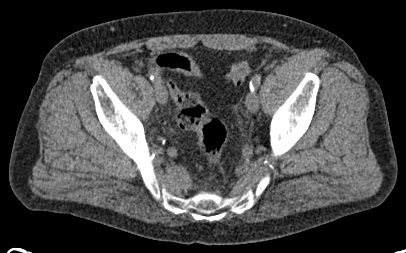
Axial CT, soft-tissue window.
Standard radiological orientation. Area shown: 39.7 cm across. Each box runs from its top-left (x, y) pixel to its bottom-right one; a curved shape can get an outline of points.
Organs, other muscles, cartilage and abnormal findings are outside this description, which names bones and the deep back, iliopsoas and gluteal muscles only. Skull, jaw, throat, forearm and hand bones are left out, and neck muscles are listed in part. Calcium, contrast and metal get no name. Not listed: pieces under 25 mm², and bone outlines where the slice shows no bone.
Pelvic level.
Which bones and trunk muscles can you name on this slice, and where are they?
Anatomy:
Left ilium: (271, 73) to (319, 154) and (256, 178) to (269, 194)
Right ilium: outline (97, 75) (141, 122) (147, 151) (153, 156) (152, 169) (158, 185) (155, 195) (143, 180) (134, 159) (106, 131) (97, 115) (96, 101) (91, 92) (91, 84)
Sacrum: (162, 189) to (253, 220)
Left gluteus maximus: (253, 169) to (378, 218)
Right gluteus maximus: (34, 165) to (166, 221)
Left gluteus medius: (288, 75) to (369, 175)
Right gluteus medius: (42, 87) to (127, 174)
Left gluteus minimus: (302, 73) to (333, 144)
Right gluteus minimus: outline (77, 76) (81, 76) (87, 85) (93, 114) (112, 136) (118, 149) (100, 143) (85, 128) (74, 100) (73, 81)
Left iliopsoas: (260, 50) to (319, 109)
Right iliopsoas: (88, 59) to (150, 115)